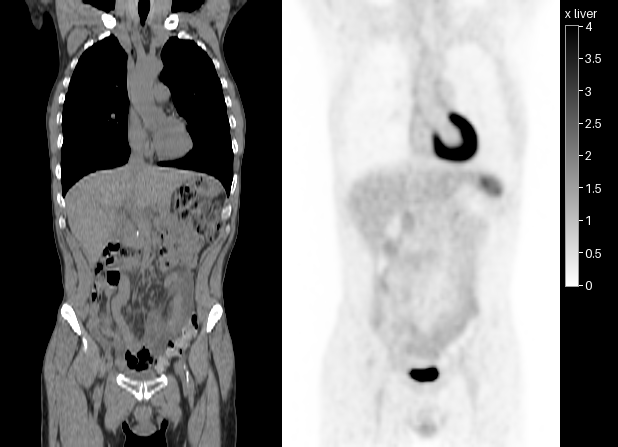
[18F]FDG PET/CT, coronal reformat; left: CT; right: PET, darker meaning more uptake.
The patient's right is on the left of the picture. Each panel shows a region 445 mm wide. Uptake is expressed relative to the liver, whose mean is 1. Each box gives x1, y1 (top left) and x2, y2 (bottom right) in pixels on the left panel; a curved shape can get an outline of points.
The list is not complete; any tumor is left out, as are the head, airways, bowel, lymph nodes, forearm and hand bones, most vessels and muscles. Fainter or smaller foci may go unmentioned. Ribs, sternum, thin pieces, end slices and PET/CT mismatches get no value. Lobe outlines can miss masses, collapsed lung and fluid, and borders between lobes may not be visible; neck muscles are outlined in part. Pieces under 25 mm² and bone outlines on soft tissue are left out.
The plane lies in the middle of the trunk.
Structures:
Urinary bladder: x1=122 y1=372 x2=155 y2=380; peak over 4 x liver, where the scale ends
Gallbladder: x1=110 y1=216 x2=123 y2=243
Liver: x1=66 y1=166 x2=194 y2=265; here 1.0 times the whole liver's mean
Left lower lobe: outline 208,131 229,131 230,146 232,147 232,180 230,181 229,196 222,181 218,177 214,177 213,174 208,174 207,171 196,171 195,168 173,168 172,165 159,165 159,163 186,163 187,159 191,159 195,155 197,141; mean uptake 0.3 times the liver's
Right lower lobe: x1=61 y1=134 x2=129 y2=193; mean uptake 0.2 times the liver's
Right middle lobe: x1=63 y1=103 x2=127 y2=140; mean uptake 0.2 times the liver's
Left upper lobe: x1=160 y1=38 x2=229 y2=140; mean uptake 0.2 times the liver's
Right upper lobe: x1=64 y1=38 x2=128 y2=105; mean uptake 0.2 times the liver's
Pancreas: x1=124 y1=216 x2=150 y2=246 and x1=154 y1=200 x2=169 y2=224; mean uptake 0.8 times the liver's
Stomach: x1=184 y1=175 x2=219 y2=196; mean uptake 1.8 times the liver's
Left thyroid lobe: x1=146 y1=6 x2=154 y2=24
Right thyroid lobe: x1=129 y1=0 x2=139 y2=24
Myocardium: outline 167,119 180,119 181,122 185,122 194,138 194,149 188,155 184,155 183,158 159,158 154,149 156,144 163,153 181,153 182,150 186,150 189,146 185,131 178,124 173,124 172,121 167,121; peak over 4 x liver, where the scale ends
Left atrium: x1=154 y1=131 x2=159 y2=140
Right atrium: x1=126 y1=113 x2=149 y2=155; mean uptake 0.8 times the liver's
Left ventricle: x1=155 y1=119 x2=188 y2=152; mean uptake 2.3 times the liver's
Aorta: x1=132 y1=59 x2=162 y2=127; mean uptake 0.7 times the liver's
Left external iliac or femoral artery: outline 181,356 189,374 191,375 193,381 193,390 189,390 187,387 187,375 179,362
Right external iliac or femoral artery: x1=105 y1=350 x2=109 y2=358
Left external iliac or femoral vein: x1=175 y1=363 x2=186 y2=387
Right external iliac or femoral vein: x1=106 y1=356 x2=112 y2=371
Inferior vena cava: x1=127 y1=150 x2=144 y2=168; mean uptake 0.6 times the liver's
Pulmonary artery: x1=152 y1=84 x2=169 y2=102; mean uptake 0.8 times the liver's
Right gluteus medius: x1=53 y1=338 x2=60 y2=358
Left gluteus minimus: x1=215 y1=325 x2=218 y2=327
Right gluteus minimus: x1=65 y1=325 x2=74 y2=352
Left iliopsoas: x1=189 y1=325 x2=207 y2=383; mean uptake 0.4 times the liver's
Right iliopsoas: x1=78 y1=331 x2=102 y2=387; mean uptake 0.5 times the liver's
Left pubic bone: x1=144 y1=375 x2=167 y2=399; mean uptake 0.6 times the liver's
Left ilium: x1=207 y1=306 x2=221 y2=330; mean uptake 0.3 times the liver's
Right pubic bone: x1=117 y1=375 x2=142 y2=399; mean uptake 0.7 times the liver's
Right ilium: x1=61 y1=303 x2=79 y2=333; mean uptake 0.4 times the liver's
Left clavicle: x1=165 y1=16 x2=178 y2=27
Right clavicle: x1=102 y1=16 x2=115 y2=27
Right ribs: x1=99 y1=31 x2=108 y2=40 and x1=84 y1=41 x2=91 y2=49 and x1=72 y1=59 x2=77 y2=68 and x1=64 y1=78 x2=68 y2=87 and x1=59 y1=94 x2=63 y2=102 and x1=57 y1=113 x2=61 y2=124 and x1=58 y1=134 x2=62 y2=146 and x1=56 y1=166 x2=60 y2=177 and x1=58 y1=194 x2=63 y2=205 and x1=59 y1=216 x2=63 y2=224
Left ribs: x1=179 y1=31 x2=188 y2=37 and x1=198 y1=41 x2=205 y2=49 and x1=213 y1=59 x2=218 y2=68 and x1=221 y1=78 x2=227 y2=87 and x1=225 y1=97 x2=230 y2=105 and x1=229 y1=116 x2=235 y2=127 and x1=232 y1=141 x2=237 y2=152 and x1=230 y1=175 x2=236 y2=193 and x1=228 y1=206 x2=230 y2=212